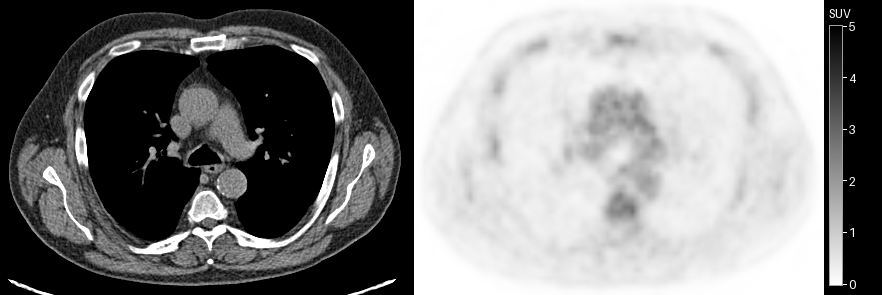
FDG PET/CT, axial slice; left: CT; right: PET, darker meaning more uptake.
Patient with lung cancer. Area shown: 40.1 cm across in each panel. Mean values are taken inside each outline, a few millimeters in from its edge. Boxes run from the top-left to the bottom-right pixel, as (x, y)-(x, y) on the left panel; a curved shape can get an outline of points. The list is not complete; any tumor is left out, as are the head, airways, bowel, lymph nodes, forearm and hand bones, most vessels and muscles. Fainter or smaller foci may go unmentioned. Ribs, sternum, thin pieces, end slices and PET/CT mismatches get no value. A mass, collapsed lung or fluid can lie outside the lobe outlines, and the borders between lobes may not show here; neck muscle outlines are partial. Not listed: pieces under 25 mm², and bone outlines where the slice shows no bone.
Chest.
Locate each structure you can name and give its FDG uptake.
Left lower lobe, (235, 163)-(308, 237), SUVmean 0.4. Right lower lobe at outline (194, 189) (183, 205) (173, 230) (157, 239) (140, 236) (160, 225) (172, 208). Left upper lobe (209, 46)-(333, 204): SUVmean 0.4. Right upper lobe, (84, 51)-(197, 234), SUVmean 0.4. Aorta (180, 88)-(217, 122) and (217, 168)-(246, 197): SUVmean 1.7. Pulmonary artery, (210, 105)-(249, 156), SUVmean 1.8. The left deep back muscles are at (215, 237)-(249, 262), SUVmean 0.7. Right deep back muscles, (175, 238)-(205, 262), SUVmean 0.8. The left scapula is at outline (367, 145) (373, 149) (374, 157) (353, 184) (346, 204) (327, 223) (329, 216) (344, 202) (348, 185) (359, 174) (363, 152). Right scapula: outline (48, 167) (54, 170) (64, 187) (68, 210) (77, 222) (87, 228) (91, 239) (68, 214) (61, 189) (43, 176). Sternum at (191, 35)-(226, 51). Vertebra (189, 191)-(222, 221) and (192, 226)-(225, 248): SUVmean 2.2. Right ribs: (110, 45)-(126, 54) and (78, 74)-(92, 100) and (77, 129)-(86, 165) and outline (183, 233) (186, 234) (174, 248) (168, 251) (137, 253) (129, 247) (143, 249). Left ribs at (292, 45)-(317, 64) and (332, 94)-(342, 122) and outline (335, 155) (336, 170) (328, 196) (313, 222) (299, 236) (279, 247) (240, 243) (229, 227) (270, 242) (282, 242) (310, 222) (317, 210) (318, 194) (327, 168).